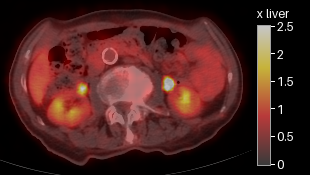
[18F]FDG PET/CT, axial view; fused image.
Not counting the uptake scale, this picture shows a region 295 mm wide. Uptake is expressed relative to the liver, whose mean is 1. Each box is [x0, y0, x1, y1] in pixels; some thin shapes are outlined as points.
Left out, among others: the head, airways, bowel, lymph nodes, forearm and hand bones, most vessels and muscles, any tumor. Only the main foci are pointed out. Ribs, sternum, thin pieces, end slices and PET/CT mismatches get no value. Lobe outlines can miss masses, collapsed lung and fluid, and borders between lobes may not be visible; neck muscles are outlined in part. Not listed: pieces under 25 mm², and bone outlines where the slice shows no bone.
The slice passes through the abdomen.
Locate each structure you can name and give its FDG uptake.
[{"structure": "left kidney", "location": "[168, 86, 202, 116]", "uptake": "about 1.2 x liver"}, {"structure": "right kidney", "location": "[48, 90, 88, 124]", "uptake": "about 1.3 x liver"}, {"structure": "liver", "location": "[28, 49, 49, 102]", "uptake": "mean uptake on this slice 1.0 times the whole liver's mean"}, {"structure": "aorta", "location": "[103, 48, 117, 64]"}, {"structure": "IVC", "location": "[94, 58, 103, 73]"}, {"structure": "left paraspinal muscles", "location": "[135, 117, 182, 144]", "uptake": "about 0.3 x liver"}, {"structure": "right paraspinal muscles", "location": "[72, 126, 123, 148]", "uptake": "about 0.3 x liver"}, {"structure": "left psoas muscle", "location": "[152, 75, 162, 104]"}, {"structure": "right psoas muscle", "location": "[90, 85, 101, 113]"}, {"structure": "vertebrae (parts of two levels)", "location": "[101, 67, 168, 119] and [105, 106, 114, 124] and [128, 111, 136, 124] and [113, 113, 123, 123] and [126, 129, 132, 142]"}, {"structure": "right ribs", "location": "[25, 51, 29, 58] and [21, 77, 25, 91] and [38, 118, 43, 124]"}, {"structure": "left rib", "location": "[228, 74, 231, 82]"}]
Increased uptake in or close to the left kidney lies at [164, 78, 173, 90]; peak above the display maximum of 2.5 x liver. Increased uptake in or close to the right kidney lies at [80, 85, 85, 91]; peak above the display maximum of 2.5 x liver.